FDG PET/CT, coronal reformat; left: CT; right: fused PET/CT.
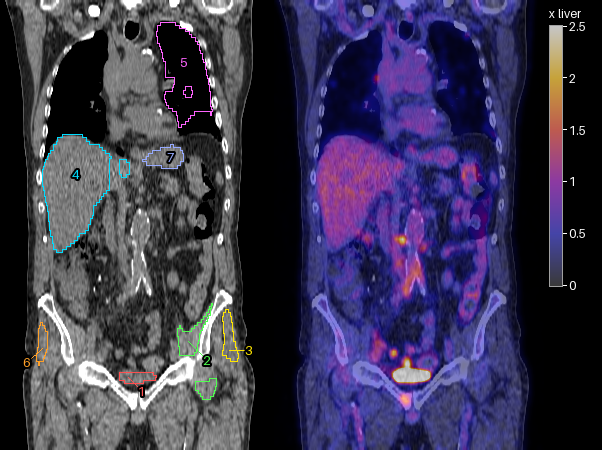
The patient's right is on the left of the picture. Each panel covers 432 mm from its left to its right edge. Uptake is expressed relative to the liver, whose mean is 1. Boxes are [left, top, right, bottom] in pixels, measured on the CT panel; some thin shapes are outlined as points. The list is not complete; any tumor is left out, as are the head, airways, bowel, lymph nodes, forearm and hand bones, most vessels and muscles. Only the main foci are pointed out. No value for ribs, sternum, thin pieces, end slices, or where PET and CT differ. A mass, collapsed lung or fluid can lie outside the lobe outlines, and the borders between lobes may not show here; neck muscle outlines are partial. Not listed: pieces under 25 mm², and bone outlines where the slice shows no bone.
The plane lies in the middle of the trunk.
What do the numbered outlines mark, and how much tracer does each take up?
1: urinary bladder, peak over 2.5 x liver, where the scale ends
2: left iliopsoas, mean uptake 0.3 times the liver's
3: left gluteus medius, mean uptake 0.3 times the liver's
4: liver, mean uptake on this slice 1.0 times the whole liver's mean
5: left upper lobe, mean uptake 0.2 times the liver's
6: right gluteus medius, mean uptake 0.3 times the liver's
7: stomach, mean uptake 0.8 times the liver's
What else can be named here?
Left adrenal gland: [157, 194, 165, 199]
Left lower lobe: [178, 112, 220, 140]; mean uptake 0.2 times the liver's
Right lower lobe: outline 59,122 82,122 83,125 95,125 96,128 104,128 104,130 100,140 91,140 91,137 86,136 85,133 59,133 47,147 45,155 48,128 50,125 58,125 and [117, 150, 123, 155]; mean uptake 0.3 times the liver's
Right middle lobe: [48, 91, 105, 127]; mean uptake 0.3 times the liver's
Right upper lobe: [53, 31, 107, 93]; mean uptake 0.2 times the liver's
Pancreas: [163, 175, 179, 196]; mean uptake 0.7 times the liver's
Spleen: [216, 172, 222, 186]
Myocardium: [151, 116, 174, 140]; mean uptake 0.5 times the liver's
Left atrium: [124, 103, 159, 133]; mean uptake 0.8 times the liver's
Right atrium: [108, 112, 126, 133]; mean uptake 0.6 times the liver's
Left ventricle: [155, 119, 162, 133]
Aorta: [130, 206, 149, 277] and [119, 50, 152, 90]; mean uptake 0.8 times the liver's
Left common iliac artery: [142, 275, 151, 293]
Left iliac artery: [170, 341, 176, 349]
Right common iliac artery: outline 134,275 141,275 136,293 130,293 129,296 126,296 121,302 117,302 119,297 128,290 128,284
Right external iliac artery: [99, 350, 106, 352]
Left external iliac or femoral vein: [170, 347, 177, 361]
Right external iliac or femoral vein: [97, 353, 105, 365]
Inferior vena cava: [110, 156, 129, 268] and [110, 131, 118, 140]; mean uptake 0.9 times the liver's away from the focus
Portal and splenic vein: [161, 181, 165, 186]
Pulmonary artery: [130, 72, 155, 93]; mean uptake 0.8 times the liver's
Left gluteus minimus: [212, 319, 226, 368]; mean uptake 0.3 times the liver's
Right gluteus minimus: [46, 316, 58, 361]; mean uptake 0.4 times the liver's
Right iliopsoas: [58, 309, 95, 361] and [59, 384, 77, 402]; mean uptake 0.5 times the liver's
Left hip bone: outline 185,356 189,356 191,359 191,377 186,377 185,380 177,380 176,383 163,383 160,390 149,400 145,408 141,408 139,396 141,391 148,391 149,387 152,387 156,381 160,380 167,369 175,366 176,362 184,359; mean uptake 0.4 times the liver's
Left ilium: outline 220,291 228,294 231,297 231,302 223,305 211,322 207,355 204,358 198,358 200,337; mean uptake 0.6 times the liver's
Right acetabulum and pubic bone: outline 82,362 94,362 95,366 105,369 117,381 119,386 123,387 124,391 135,394 136,405 134,408 131,408 129,403 113,390 112,386 100,386 99,383 88,383 87,380 83,380 79,374 79,366 82,365; mean uptake 0.6 times the liver's
Right ilium: outline 45,294 50,294 52,297 52,305 56,315 69,334 73,356 71,365 67,365 63,358 61,334 56,322 53,321 41,305 38,305 39,300; mean uptake 0.6 times the liver's
Left clavicle: [170, 0, 178, 5]
Right clavicle: [89, 6, 99, 15]
Left humerus: [202, 0, 232, 11]; mean uptake 0.2 times the liver's
Right humerus: [40, 0, 58, 8]
Vertebrae (parts of two levels): [128, 0, 139, 2] and [124, 0, 134, 5]
Right ribs: [80, 31, 93, 40] and [64, 47, 70, 52] and [53, 66, 57, 74] and [47, 87, 52, 96] and [45, 106, 49, 115] and [42, 125, 47, 136] and [40, 144, 44, 158] and [37, 172, 40, 183] and [39, 203, 43, 211]
Left ribs: [180, 22, 191, 30] and [198, 41, 205, 49] and [205, 59, 210, 68] and [209, 78, 213, 86] and [211, 97, 216, 108] and [216, 112, 220, 127] and [222, 137, 227, 152] and [226, 166, 230, 177] and [225, 200, 228, 208]
On PET there is increased uptake at [119, 359, 156, 380], in or next to the urinary bladder (peak over 2.5 x liver, where the scale ends).
There is a focus of increased uptake in the inferior vena cava (peak uptake 2.4 times the liver's mean), at [125, 237, 129, 243].